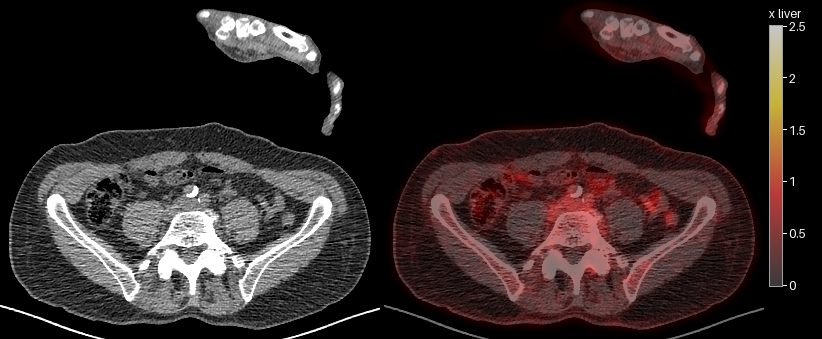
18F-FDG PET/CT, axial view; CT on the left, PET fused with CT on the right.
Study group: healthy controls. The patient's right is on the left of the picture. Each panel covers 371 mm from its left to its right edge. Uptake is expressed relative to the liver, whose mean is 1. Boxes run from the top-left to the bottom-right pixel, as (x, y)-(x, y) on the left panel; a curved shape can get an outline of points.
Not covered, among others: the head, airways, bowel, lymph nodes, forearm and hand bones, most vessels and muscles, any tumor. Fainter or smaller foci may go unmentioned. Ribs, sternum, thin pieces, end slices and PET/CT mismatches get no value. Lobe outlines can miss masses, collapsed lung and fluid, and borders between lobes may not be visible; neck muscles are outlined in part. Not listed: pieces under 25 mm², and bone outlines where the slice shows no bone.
The slice passes through the pelvis.
| Structure | Location | Uptake |
|---|---|---|
| left common iliac artery | (198, 193)-(209, 206) | - |
| right common iliac artery | (182, 185)-(197, 197) | - |
| left common iliac vein | (182, 199)-(197, 207) | - |
| right common iliac vein | (164, 198)-(185, 217) | - |
| left deep back muscles | (201, 278)-(238, 312) | mean uptake 0.2 times the liver's |
| right deep back muscles | (141, 273)-(186, 310) | mean uptake 0.3 times the liver's |
| left gluteus medius | outline (319, 228) (326, 231) (320, 252) (291, 277) (268, 290) (259, 290) (259, 279) (264, 271) | mean uptake 0.2 times the liver's |
| right gluteus medius | outline (52, 225) (89, 251) (117, 282) (117, 290) (112, 292) (102, 286) (65, 257) (52, 238) | mean uptake 0.2 times the liver's |
| left psoas | (221, 201)-(257, 240) | mean uptake 0.2 times the liver's |
| left iliacus | (258, 242)-(274, 252) | - |
| right psoas | (122, 202)-(163, 243) | mean uptake 0.2 times the liver's |
| right iliacus | (84, 228)-(117, 255) | - |
| left ilium | outline (318, 196) (325, 196) (331, 202) (328, 218) (309, 237) (266, 265) (246, 303) (239, 281) (253, 259) (265, 255) (300, 231) | mean uptake 0.4 times the liver's |
| right ilium | outline (53, 193) (63, 198) (69, 217) (82, 233) (131, 270) (138, 284) (132, 300) (124, 297) (121, 285) (104, 264) (50, 215) (47, 199) | mean uptake 0.4 times the liver's |
| sacrum | (232, 256)-(243, 267) and (139, 261)-(149, 269) | - |
| vertebra | (149, 211)-(231, 254) and outline (206, 250) (214, 259) (218, 274) (202, 266) (195, 278) (192, 294) (189, 278) (180, 270) (172, 267) (171, 275) (164, 277) (172, 253) (184, 264) (191, 265) | mean uptake 0.5 times the liver's |